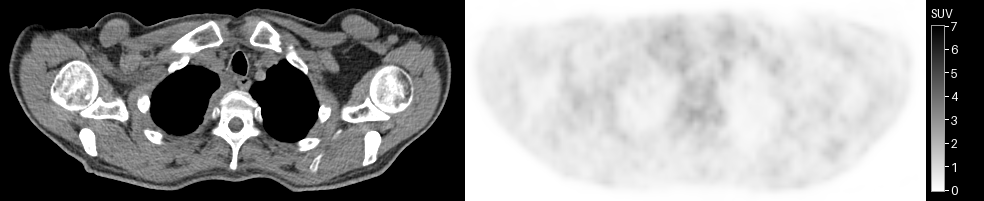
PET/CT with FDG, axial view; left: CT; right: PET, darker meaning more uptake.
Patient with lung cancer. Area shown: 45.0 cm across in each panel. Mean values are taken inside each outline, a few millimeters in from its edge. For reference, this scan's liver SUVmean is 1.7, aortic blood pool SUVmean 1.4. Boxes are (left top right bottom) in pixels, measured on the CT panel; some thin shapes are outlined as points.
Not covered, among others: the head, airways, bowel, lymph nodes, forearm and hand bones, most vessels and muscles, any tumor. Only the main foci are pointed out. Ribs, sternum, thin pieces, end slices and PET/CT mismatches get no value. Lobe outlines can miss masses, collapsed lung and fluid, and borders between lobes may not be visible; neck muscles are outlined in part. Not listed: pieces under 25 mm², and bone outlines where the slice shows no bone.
Chest.
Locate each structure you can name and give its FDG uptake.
[{"structure": "left upper lobe", "location": "(252 61 317 140)", "uptake": "SUVmean 0.4, well below the liver"}, {"structure": "right upper lobe", "location": "(152 66 218 133)", "uptake": "SUVmean 0.5, well below the liver"}, {"structure": "left deep back muscles", "location": "(241 140 270 163)", "uptake": "SUVmean 0.7"}, {"structure": "right deep back muscles", "location": "(197 138 230 162)", "uptake": "SUVmean 0.6"}, {"structure": "left clavicle", "location": "(250 22 283 51)", "uptake": "SUVmean 1.5"}, {"structure": "right clavicle", "location": "(169 22 221 53)", "uptake": "SUVmean 1.6"}, {"structure": "left humerus", "location": "(369 66 412 114)", "uptake": "SUVmean 0.6"}, {"structure": "right humerus", "location": "(50 61 98 111)", "uptake": "SUVmean 0.5"}, {"structure": "left scapula", "location": "(341 97 389 124) and (363 129 380 164)", "uptake": "SUVmean 1.0"}, {"structure": "right scapula", "location": "(78 97 127 120) and (79 128 96 155)", "uptake": "SUVmean 1.0"}, {"structure": "vertebrae (parts of two levels)", "location": "(221 91 256 106) and outline 223,107 250,111 253,125 260,132 242,141 234,168 231,167 234,159 231,143 220,134 212,133 220,123", "uptake": "SUVmean 1.3"}, {"structure": "right ribs", "location": "(169 58 188 73) and (138 97 149 111) and (212 109 218 118) and (146 130 162 143)"}, {"structure": "left ribs", "location": "(287 52 306 73) and (318 106 330 122) and (254 108 260 119) and (298 138 317 150)"}]